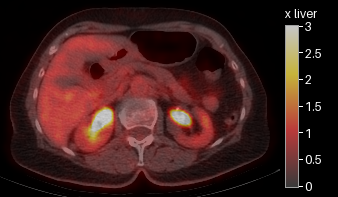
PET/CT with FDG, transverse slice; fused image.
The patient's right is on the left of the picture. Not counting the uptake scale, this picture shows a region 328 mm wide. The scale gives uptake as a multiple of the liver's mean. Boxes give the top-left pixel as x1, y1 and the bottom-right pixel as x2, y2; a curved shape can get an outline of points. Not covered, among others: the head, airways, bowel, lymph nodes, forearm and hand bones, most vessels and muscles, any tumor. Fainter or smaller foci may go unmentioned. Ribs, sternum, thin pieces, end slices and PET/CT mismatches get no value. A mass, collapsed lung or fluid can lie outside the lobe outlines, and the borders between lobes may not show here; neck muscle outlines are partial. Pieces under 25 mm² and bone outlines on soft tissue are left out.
Abdomen.
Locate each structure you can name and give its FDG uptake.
On this slice:
- Gallbladder: x1=79 y1=75 x2=89 y2=85
- Left kidney: x1=166 y1=107 x2=213 y2=147; mean uptake 0.9 times the liver's
- Right kidney: x1=74 y1=110 x2=112 y2=150; mean uptake 1.8 times the liver's
- Liver: x1=37 y1=35 x2=130 y2=145; mean uptake on this slice 0.9 times the whole liver's mean
- Pancreas: outline 138,63 160,67 171,73 189,95 190,101 175,97 167,85 and x1=104 y1=61 x2=135 y2=88; mean uptake 0.6 times the liver's
- Stomach: x1=101 y1=30 x2=196 y2=68; mean uptake 0.2 times the liver's
- Aorta: x1=131 y1=76 x2=148 y2=94; mean uptake 0.8 times the liver's
- Inferior vena cava: x1=105 y1=90 x2=117 y2=99
- Left deep back muscles: x1=145 y1=145 x2=191 y2=171; mean uptake 0.3 times the liver's
- Right deep back muscles: x1=88 y1=147 x2=135 y2=172; mean uptake 0.4 times the liver's
- Left psoas: x1=158 y1=118 x2=161 y2=131
- Right psoas: x1=115 y1=123 x2=120 y2=133
- Vertebra: x1=119 y1=98 x2=156 y2=129 and outline 150,135 156,139 143,147 141,154 143,163 138,164 139,152 135,146 130,144 129,139 132,138 141,141
- Right ribs: x1=39 y1=68 x2=43 y2=77 and x1=33 y1=88 x2=36 y2=98 and x1=36 y1=120 x2=40 y2=132 and x1=62 y1=147 x2=73 y2=155
- Left ribs: x1=232 y1=61 x2=237 y2=69 and x1=240 y1=79 x2=243 y2=86 and x1=241 y1=108 x2=244 y2=119 and x1=212 y1=138 x2=222 y2=146
On PET there is increased uptake at x1=171 y1=110 x2=190 y2=124, in or next to the left kidney (peak above 3 times the liver's mean, the top of the scale). Increased uptake in or close to the right kidney lies at x1=89 y1=108 x2=112 y2=138; peak above 3 times the liver's mean, the top of the scale.